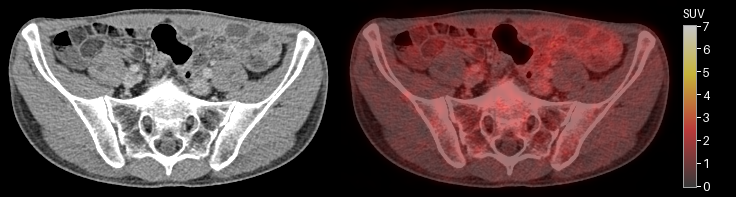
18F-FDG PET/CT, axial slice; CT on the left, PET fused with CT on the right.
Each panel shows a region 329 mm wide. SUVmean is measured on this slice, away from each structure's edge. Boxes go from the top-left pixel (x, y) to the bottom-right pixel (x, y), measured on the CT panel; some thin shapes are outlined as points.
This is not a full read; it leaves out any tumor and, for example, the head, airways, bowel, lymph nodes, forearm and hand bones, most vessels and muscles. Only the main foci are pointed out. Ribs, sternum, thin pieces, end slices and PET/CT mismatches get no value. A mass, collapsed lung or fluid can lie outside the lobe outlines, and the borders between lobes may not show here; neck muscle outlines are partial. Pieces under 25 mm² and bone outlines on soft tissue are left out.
The slice passes through the pelvis.
| Structure | Location | Uptake |
|---|---|---|
| left iliac artery | (203, 68) to (211, 78) | - |
| right iliac artery | (129, 65) to (139, 71) | - |
| left iliac vein | (192, 79) to (211, 94) | SUVmean about 1.9 |
| right iliac vein | (123, 71) to (136, 87) | - |
| left deep back muscles | (175, 162) to (203, 178) | SUVmean about 0.9 |
| right deep back muscles | (129, 159) to (162, 179) | SUVmean about 0.8 |
| left gluteus maximus | (232, 140) to (291, 170) | SUVmean about 0.8 |
| right gluteus maximus | outline (44, 131) (57, 135) (70, 145) (93, 152) (102, 162) (103, 170) (90, 170) (67, 158) (46, 141) | SUVmean about 0.8 |
| left gluteus medius | outline (311, 60) (319, 63) (320, 81) (302, 121) (293, 130) (259, 147) (247, 148) (247, 137) (280, 104) | SUVmean about 1.0 |
| right gluteus medius | outline (18, 62) (45, 83) (85, 126) (89, 134) (86, 144) (75, 144) (38, 121) (13, 76) (13, 66) | SUVmean about 0.8 |
| right gluteus minimus | (26, 48) to (42, 79) | - |
| left iliopsoas | (213, 51) to (292, 100) | SUVmean about 1.0 |
| right iliopsoas | (47, 53) to (123, 96) | SUVmean about 0.9 |
| left ilium | outline (300, 31) (308, 32) (314, 39) (296, 78) (246, 132) (236, 156) (217, 170) (212, 167) (210, 162) (218, 135) (229, 121) (234, 103) (260, 102) (280, 85) (291, 67) | SUVmean about 1.4 |
| right ilium | outline (30, 23) (36, 23) (49, 70) (69, 91) (83, 99) (106, 97) (103, 100) (106, 118) (116, 135) (117, 148) (122, 156) (120, 167) (110, 165) (101, 156) (75, 106) (38, 70) (21, 33) | SUVmean about 1.3 |
| sacrum | (106, 85) to (233, 175) | SUVmean about 1.5 |